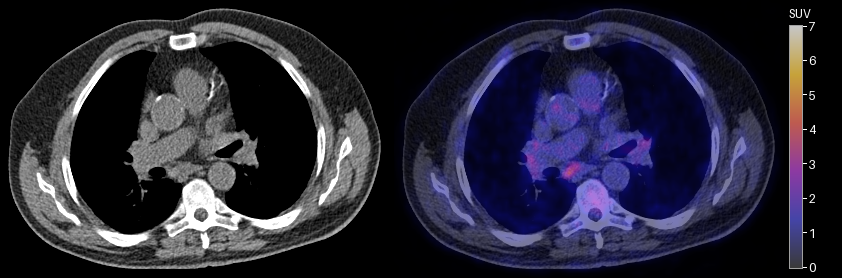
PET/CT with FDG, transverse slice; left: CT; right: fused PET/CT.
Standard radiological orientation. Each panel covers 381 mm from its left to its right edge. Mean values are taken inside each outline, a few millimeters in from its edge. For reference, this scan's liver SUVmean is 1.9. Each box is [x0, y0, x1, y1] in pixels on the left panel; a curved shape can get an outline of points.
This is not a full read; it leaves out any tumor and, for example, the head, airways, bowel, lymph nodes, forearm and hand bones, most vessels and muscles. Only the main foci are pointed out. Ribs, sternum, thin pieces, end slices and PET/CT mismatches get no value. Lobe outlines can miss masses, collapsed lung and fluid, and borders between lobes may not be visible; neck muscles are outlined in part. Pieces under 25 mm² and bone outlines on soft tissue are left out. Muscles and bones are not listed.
The slice passes through the chest.
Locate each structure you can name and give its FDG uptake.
Structures:
- Left lower lobe: [227, 156, 313, 218]; SUVmean 0.7, well below the liver
- Right lower lobe: [76, 171, 181, 233]; SUVmean 0.8, below the liver
- Right middle lobe: [71, 134, 135, 181]; SUVmean 0.5, well below the liver
- Left upper lobe: [202, 42, 316, 161]; SUVmean 0.5, well below the liver
- Right upper lobe: [71, 51, 153, 150]; SUVmean 0.5, well below the liver
- Right atrium: [143, 97, 149, 109]
- Aorta: [151, 94, 184, 130] and [208, 162, 235, 189]; SUVmean 1.4, below the liver
- Pulmonary artery: [136, 128, 193, 170] and [243, 147, 255, 162]; SUVmean 1.5, below the liver
- Main pulmonary artery: [171, 67, 206, 112]; SUVmean 1.3, below the liver
A focus of increased uptake lies in the chest, right of the midline, at [171, 164, 183, 176]; peak SUV 3.7 in this picture.